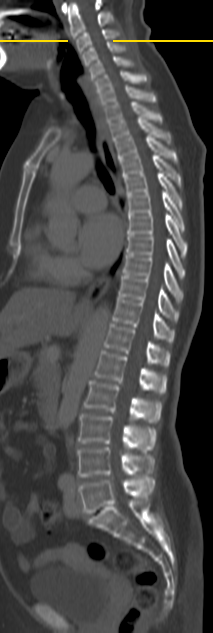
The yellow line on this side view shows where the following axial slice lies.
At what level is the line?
Level: C3.
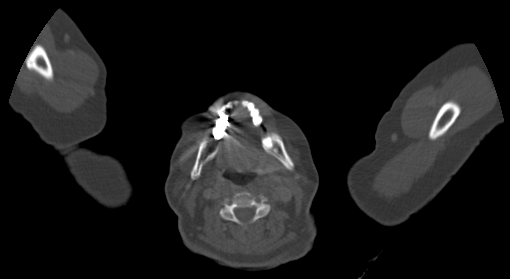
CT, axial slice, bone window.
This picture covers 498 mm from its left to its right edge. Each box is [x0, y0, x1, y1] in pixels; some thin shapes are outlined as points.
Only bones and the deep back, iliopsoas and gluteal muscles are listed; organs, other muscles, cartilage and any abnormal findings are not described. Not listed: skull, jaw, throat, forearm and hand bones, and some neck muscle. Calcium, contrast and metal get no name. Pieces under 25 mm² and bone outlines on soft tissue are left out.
On this slice:
- C3 vertebra: [219, 193, 270, 224]
- Left humerus: [428, 99, 460, 138]
- Right humerus: [30, 44, 53, 82]